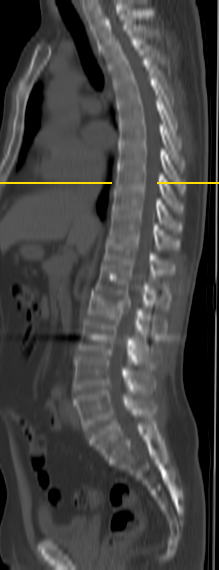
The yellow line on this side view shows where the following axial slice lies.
The line crosses the T9 vertebral body.
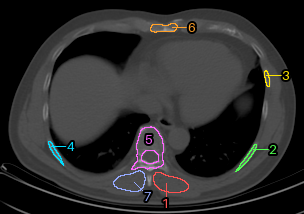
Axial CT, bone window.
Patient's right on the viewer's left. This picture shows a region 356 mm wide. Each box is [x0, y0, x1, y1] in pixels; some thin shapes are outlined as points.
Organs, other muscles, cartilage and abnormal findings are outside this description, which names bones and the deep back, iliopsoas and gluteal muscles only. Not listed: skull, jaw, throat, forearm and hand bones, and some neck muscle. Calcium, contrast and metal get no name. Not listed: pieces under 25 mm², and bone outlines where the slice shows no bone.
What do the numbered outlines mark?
1: left paraspinal muscles
2: left rib 9
3: left rib 7
4: right rib 9
5: T9
6: sternum
7: right paraspinal muscles
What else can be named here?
Part of T8: [147, 174, 150, 184]
Left rib 5: [237, 34, 242, 38]
Left rib 6: [253, 45, 263, 58]
Left rib 8: [262, 102, 267, 119]
Right rib 5: [74, 30, 86, 37]
Right rib 6: [52, 47, 62, 60]
Right rib 7: [43, 75, 49, 90]
Right rib 8: [43, 105, 47, 121]